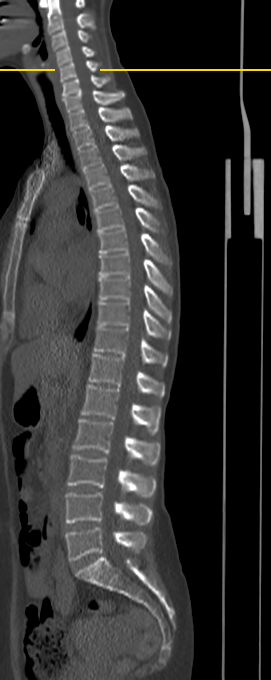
The yellow line on this side view shows where the following axial slice lies.
The slice is at C5.
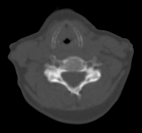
CT, axial slice, bone window.
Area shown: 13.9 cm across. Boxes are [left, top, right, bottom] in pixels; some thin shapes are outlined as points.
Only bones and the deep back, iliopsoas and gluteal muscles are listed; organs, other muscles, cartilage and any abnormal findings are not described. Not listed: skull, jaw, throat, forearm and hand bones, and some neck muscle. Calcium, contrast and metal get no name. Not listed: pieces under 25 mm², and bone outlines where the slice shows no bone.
Anatomy:
- C5: [43, 55, 101, 98]
- Left paraspinal muscles (part): [85, 92, 92, 99]